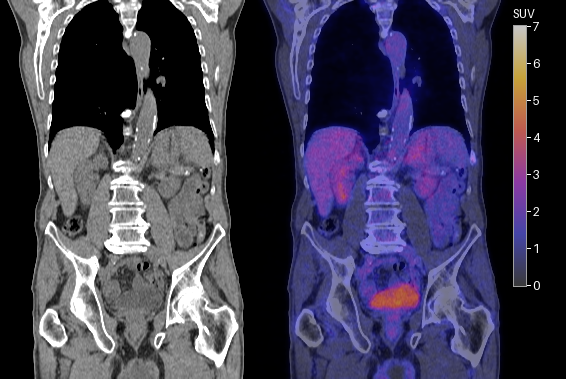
18F-FDG PET/CT, coronal slice; left: CT; right: fused PET/CT.
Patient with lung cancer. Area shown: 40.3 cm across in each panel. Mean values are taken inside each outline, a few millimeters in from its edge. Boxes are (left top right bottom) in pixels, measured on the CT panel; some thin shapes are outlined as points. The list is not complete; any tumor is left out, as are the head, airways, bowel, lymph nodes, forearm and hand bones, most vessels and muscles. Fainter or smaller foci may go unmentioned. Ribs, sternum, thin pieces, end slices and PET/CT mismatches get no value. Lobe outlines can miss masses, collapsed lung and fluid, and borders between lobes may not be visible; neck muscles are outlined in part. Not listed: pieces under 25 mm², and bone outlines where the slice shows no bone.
The plane lies in the back part of the trunk.
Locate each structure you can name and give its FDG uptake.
Structures:
Urinary bladder: (116 289 161 309); peak SUV 4.9 in this picture
Left kidney: (159 176 180 196); SUVmean 2.4
Right kidney: (74 154 108 204); SUVmean 2.8
Liver: (48 128 100 215); SUVmean 2.2
Left lower lobe: (137 17 213 149); SUVmean 0.4
Right lower lobe: (48 49 136 151); SUVmean 0.4
Left upper lobe: (137 0 195 42); SUVmean 0.4
Right upper lobe: (57 0 122 65); SUVmean 0.3
Spleen: (174 128 210 166); SUVmean 1.7
Stomach: (151 129 181 164); SUVmean 2.4
Aorta: (130 32 156 155); SUVmean 1.7
Left iliac vein: (145 246 164 265); SUVmean 1.6
Right gluteus maximus: (63 362 67 370)
Left gluteus medius: (215 240 235 299); SUVmean 0.8
Right gluteus medius: (37 238 61 310); SUVmean 0.8
Left gluteus minimus: (202 253 218 303); SUVmean 0.7
Right gluteus minimus: (54 255 75 307); SUVmean 0.9
Left iliopsoas: outline 148,186 154,191 166,212 174,250 189,250 198,244 206,242 203,249 195,256 176,267 168,264 164,253 155,243 149,230 144,198 144,191; SUVmean 0.7
Right iliopsoas: outline 104,176 106,178 106,187 108,188 106,235 95,250 92,250 89,254 78,254 64,243 59,231 71,240 81,238 87,234 90,205 92,204 95,189; SUVmean 0.8
Left ilium and acetabulum: outline 217,223 222,227 224,234 211,248 201,266 199,282 203,292 200,295 184,297 178,304 178,310 183,315 183,320 165,327 172,272 204,249 210,241 214,232 214,225; SUVmean 0.7
Left inferior pubic (ischiopubic) ramus and ischium: (154 332 164 348); SUVmean 0.7
Right ilium, acetabulum and ischium: outline 48,221 54,223 56,234 61,238 66,248 86,259 93,257 92,260 96,271 92,286 101,311 103,327 113,341 111,352 104,352 97,346 86,323 74,314 71,307 71,298 76,286 76,268 71,259 57,247 53,238 45,232; SUVmean 0.7
Sacrum: (109 246 146 252)
Left femur: (177 293 237 367); SUVmean 0.5
Right femur: (39 310 66 346); SUVmean 0.4
Left humerus: (207 0 220 5)
Right humerus: (32 0 44 5)
Left scapula: (180 0 217 22) and (215 68 217 78); SUVmean 0.8
Right scapula: outline 45,0 73,0 73,5 68,10 62,10 56,14 50,23 40,58 40,80 43,92 43,97 40,98 35,78 34,53 40,18 38,6; SUVmean 0.9
Vertebrae (parts of 12 levels): (114 0 119 1) and (120 0 138 7) and (120 8 136 22) and (123 23 134 35) and (125 36 129 37) and (121 111 129 115) and (121 114 129 117) and (125 133 129 134) and (114 159 123 164) and (111 165 139 183) and (109 186 142 204) and (109 208 148 226) and (106 225 148 243); SUVmean 1.5
Right ribs: (76 0 95 8) and (113 6 117 10) and (64 15 73 23) and (57 28 64 37) and (53 45 58 53) and (51 60 56 68) and (50 75 55 83) and (49 90 53 102) and (47 114 51 128) and (45 143 47 157) and (47 176 52 187)
Left ribs: (170 0 183 8) and (187 17 195 25) and (194 30 200 38) and (198 45 204 55) and (201 62 206 72) and (203 77 208 87) and (205 96 210 112) and (210 120 216 136) and (214 150 218 162) and (211 186 213 192)